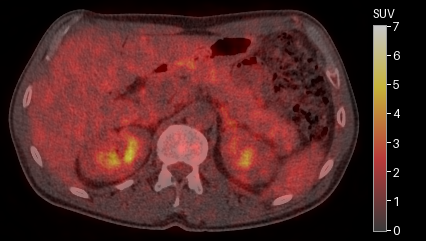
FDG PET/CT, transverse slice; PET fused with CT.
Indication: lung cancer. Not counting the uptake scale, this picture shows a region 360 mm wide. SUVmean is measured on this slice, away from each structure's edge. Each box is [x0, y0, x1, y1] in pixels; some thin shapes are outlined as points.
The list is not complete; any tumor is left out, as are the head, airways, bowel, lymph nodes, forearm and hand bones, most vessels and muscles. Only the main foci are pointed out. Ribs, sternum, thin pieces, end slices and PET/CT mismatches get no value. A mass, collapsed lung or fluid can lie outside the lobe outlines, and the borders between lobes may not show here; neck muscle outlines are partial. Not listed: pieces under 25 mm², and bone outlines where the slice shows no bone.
Abdomen.
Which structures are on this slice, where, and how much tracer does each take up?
Outlined structures:
- Left adrenal gland: [221, 110, 235, 126]
- Right adrenal gland: [139, 121, 149, 125]
- Left kidney: [221, 129, 274, 183]; SUVmean 2.3
- Right kidney: [79, 127, 149, 180]; SUVmean 2.5
- Liver: [30, 23, 215, 183]; SUVmean 1.7
- Pancreas: outline 216,69 228,70 229,80 236,86 246,87 258,107 274,110 291,124 297,135 295,145 282,145 242,122 233,114 226,100 190,77 199,70; SUVmean 2.0
- Spleen: [270, 146, 323, 194]; SUVmean 2.0
- Stomach: [170, 35, 260, 72]; SUVmean 1.4
- Aorta: [185, 103, 212, 128]; SUVmean 1.2
- Inferior vena cava: [141, 103, 172, 122]; SUVmean 1.8
- Portal and splenic vein: [142, 87, 163, 96]
- Left deep back muscles: [185, 186, 257, 222]; SUVmean 0.5
- Right deep back muscles: [99, 184, 172, 217]; SUVmean 0.7
- Vertebrae (parts of two levels): [155, 124, 208, 193] and [165, 180, 171, 185]
- Right ribs: [24, 86, 31, 106] and [30, 146, 41, 165] and [115, 180, 134, 188] and [70, 187, 86, 197]
- Left ribs: [327, 70, 338, 85] and [338, 107, 345, 125] and [319, 160, 332, 177] and [273, 195, 292, 203]
On PET there is increased uptake at [243, 153, 248, 164], in or next to the left kidney (peak SUV 4.3 in this picture). Increased uptake in or close to the right kidney lies at [110, 154, 116, 163] and [125, 141, 134, 161]; brightest of these: peak SUV 5.1 in this picture.